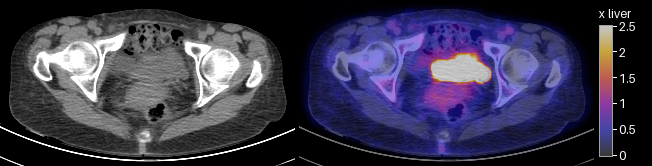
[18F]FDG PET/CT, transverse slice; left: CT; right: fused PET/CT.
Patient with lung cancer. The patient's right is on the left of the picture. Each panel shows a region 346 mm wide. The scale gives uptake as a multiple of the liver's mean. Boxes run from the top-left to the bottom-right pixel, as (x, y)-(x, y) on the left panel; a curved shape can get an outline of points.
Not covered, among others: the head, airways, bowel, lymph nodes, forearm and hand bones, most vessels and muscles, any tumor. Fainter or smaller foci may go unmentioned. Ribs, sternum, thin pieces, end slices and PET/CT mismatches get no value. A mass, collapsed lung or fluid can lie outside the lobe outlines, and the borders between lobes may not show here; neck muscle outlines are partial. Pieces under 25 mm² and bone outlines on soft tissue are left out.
Pelvic level.
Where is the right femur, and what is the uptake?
At (34, 41)-(96, 80); mean uptake 0.4 times the liver's.
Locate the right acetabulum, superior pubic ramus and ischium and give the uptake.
Outline (122, 34) (124, 38) (121, 45) (108, 51) (103, 58) (95, 83) (96, 99) (93, 101) (71, 77) (87, 72) (99, 58) (93, 44) (95, 41) (108, 40); mean uptake 0.7 times the liver's.
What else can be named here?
Right iliopsoas: (67, 26)-(87, 37)
Right femoral artery: (88, 21)-(94, 28)
Left femoral vein: (198, 31)-(206, 40)
Urinary bladder: (155, 56)-(180, 76); peak over 2.5 x liver, where the scale ends
Right gluteus maximus: outline (53, 90) (71, 94) (114, 118) (123, 126) (125, 133) (118, 136) (72, 118) (55, 100) (51, 93); mean uptake 0.3 times the liver's
Right femoral vein: (94, 27)-(101, 34)
Left femur: (203, 49)-(239, 83) and (248, 61)-(261, 86); mean uptake 0.3 times the liver's
Coccyx or lowest sacrum: (140, 132)-(149, 141)
Left acetabulum, superior pubic ramus and ischium: outline (185, 42) (209, 46) (209, 53) (203, 61) (203, 70) (211, 79) (227, 86) (200, 106) (196, 106) (200, 84) (195, 60) (186, 52); mean uptake 0.6 times the liver's
Left iliopsoas: (212, 32)-(233, 46); mean uptake 0.3 times the liver's
Left gluteus maximus: outline (248, 92) (252, 92) (250, 101) (231, 117) (178, 136) (164, 137) (163, 132) (170, 124); mean uptake 0.3 times the liver's
Left femoral artery: (207, 27)-(214, 34)
On PET there is increased uptake at (132, 54)-(191, 82), in or next to the urinary bladder (peak over 2.5 x liver, where the scale ends).